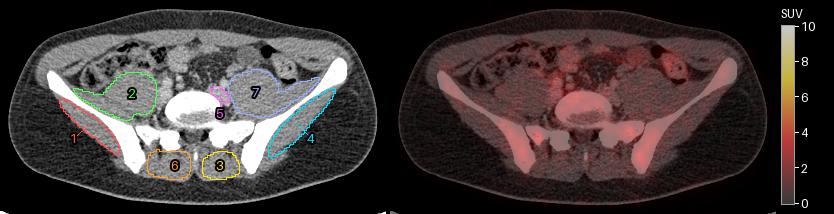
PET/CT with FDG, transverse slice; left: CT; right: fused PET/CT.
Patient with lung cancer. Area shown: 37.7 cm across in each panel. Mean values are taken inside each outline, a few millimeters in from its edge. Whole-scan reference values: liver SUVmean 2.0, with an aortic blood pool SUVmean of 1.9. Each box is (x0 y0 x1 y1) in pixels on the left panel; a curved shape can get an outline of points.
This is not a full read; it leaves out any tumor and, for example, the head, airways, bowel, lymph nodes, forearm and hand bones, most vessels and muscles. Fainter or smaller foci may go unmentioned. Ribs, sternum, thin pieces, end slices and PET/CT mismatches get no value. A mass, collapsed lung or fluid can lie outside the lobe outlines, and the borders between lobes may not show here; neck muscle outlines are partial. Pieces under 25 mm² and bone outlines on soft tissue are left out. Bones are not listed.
The slice passes through the pelvis.
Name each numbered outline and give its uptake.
1: right gluteus medius, mean SUV 0.8
2: right iliopsoas muscle, mean SUV 0.9
3: left paraspinal muscles, mean SUV 0.8
4: left gluteus medius, mean SUV 0.8
5: left iliac vein
6: right paraspinal muscles, mean SUV 0.7
7: left iliopsoas muscle, mean SUV 0.9
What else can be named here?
Left iliac artery: (220 78 229 87)
Right iliac artery: (162 77 172 87)
Right iliac vein: (157 86 170 102)
Left gluteus maximus: (268 157 279 164)
Right gluteus maximus: (114 160 119 165)